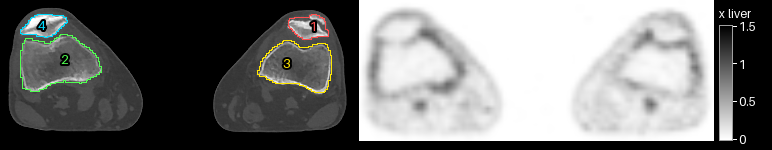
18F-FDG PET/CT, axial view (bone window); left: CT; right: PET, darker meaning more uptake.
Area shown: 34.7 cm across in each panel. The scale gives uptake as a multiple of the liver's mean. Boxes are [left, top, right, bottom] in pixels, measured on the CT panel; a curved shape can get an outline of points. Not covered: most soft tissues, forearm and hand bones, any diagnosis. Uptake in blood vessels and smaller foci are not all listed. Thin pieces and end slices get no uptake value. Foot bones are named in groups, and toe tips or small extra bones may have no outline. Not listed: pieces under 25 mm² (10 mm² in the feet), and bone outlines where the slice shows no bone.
Level of the knees.
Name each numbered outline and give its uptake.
1: left kneecap, about 0.2 x liver
2: right femur, about 0.1 x liver away from the focus
3: left femur, about 0.1 x liver
4: right kneecap, about 0.2 x liver
A focus of increased uptake lies at the edge of the right femur, at [63, 31, 75, 38]; up to 0.9 x liver. Focal uptake in the right knee region, next to the right femur, at [86, 83, 91, 88]: up to 0.9 x liver. Blood vessels and other physiologic uptake can look like this, as can disease.